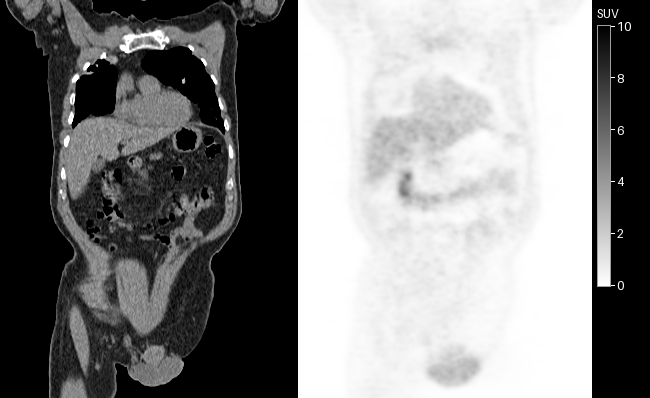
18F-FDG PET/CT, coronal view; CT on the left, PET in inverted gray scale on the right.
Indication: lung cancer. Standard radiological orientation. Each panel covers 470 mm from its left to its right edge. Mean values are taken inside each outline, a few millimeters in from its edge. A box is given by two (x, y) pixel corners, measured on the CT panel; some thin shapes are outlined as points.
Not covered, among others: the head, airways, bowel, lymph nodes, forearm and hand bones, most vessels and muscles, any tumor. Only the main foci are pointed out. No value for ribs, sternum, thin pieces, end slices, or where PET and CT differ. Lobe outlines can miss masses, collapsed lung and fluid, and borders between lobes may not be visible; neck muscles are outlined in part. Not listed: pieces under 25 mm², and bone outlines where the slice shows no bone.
The plane lies in the front part of the trunk.
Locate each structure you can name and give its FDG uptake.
[{"structure": "gallbladder", "location": "(92, 158)-(104, 172)", "uptake": "SUVmean 1.4, below the liver"}, {"structure": "liver", "location": "(65, 118)-(173, 198)", "uptake": "SUVmean 2.3"}, {"structure": "right lower lobe", "location": "(95, 113)-(104, 115)"}, {"structure": "right middle lobe", "location": "(72, 81)-(115, 125)", "uptake": "SUVmean 0.6, well below the liver"}, {"structure": "left upper lobe", "location": "(142, 47)-(224, 130)", "uptake": "SUVmean 0.4, well below the liver"}, {"structure": "right upper lobe", "location": "(81, 60)-(116, 82)", "uptake": "SUVmean 0.7, well below the liver"}, {"structure": "pancreas", "location": "(140, 163)-(151, 177)"}, {"structure": "stomach", "location": "(172, 126)-(201, 151) and (133, 158)-(140, 166) and (152, 152)-(160, 159)", "uptake": "SUVmean 0.3, well below the liver"}, {"structure": "myocardium", "location": "(148, 90)-(192, 127)", "uptake": "SUVmean 1.8, below the liver"}, {"structure": "right atrium", "location": "(114, 88)-(128, 119)", "uptake": "SUVmean 1.6, below the liver"}, {"structure": "left ventricle", "location": "(159, 96)-(186, 121)", "uptake": "SUVmean 1.6, below the liver"}, {"structure": "right ventricle", "location": "(129, 84)-(160, 125)", "uptake": "SUVmean 1.9, below the liver"}, {"structure": "aorta", "location": "(121, 75)-(132, 91)"}, {"structure": "portal and splenic vein", "location": "(121, 141)-(127, 144)"}, {"structure": "pulmonary artery", "location": "(139, 75)-(157, 85)", "uptake": "SUVmean 1.6, below the liver"}, {"structure": "sternum", "location": "(125, 30)-(162, 52)"}, {"structure": "right ribs", "location": "(100, 53)-(105, 57) and (83, 62)-(88, 68) and (72, 73)-(77, 82) and (70, 94)-(73, 102) and (68, 113)-(72, 123) and (64, 135)-(67, 145) and (61, 167)-(64, 177)"}, {"structure": "left ribs", "location": "(188, 45)-(193, 50) and (201, 58)-(205, 65) and (211, 75)-(216, 83) and (218, 99)-(222, 108) and (224, 120)-(228, 129) and (229, 145)-(231, 157) and (227, 176)-(231, 183)"}]
There is increased uptake at (101, 173)-(111, 196) (peak SUV 5.2 in this picture).